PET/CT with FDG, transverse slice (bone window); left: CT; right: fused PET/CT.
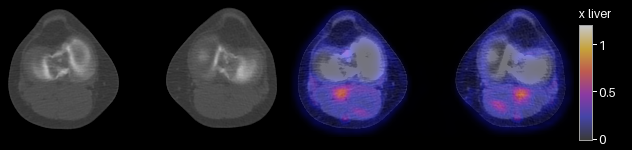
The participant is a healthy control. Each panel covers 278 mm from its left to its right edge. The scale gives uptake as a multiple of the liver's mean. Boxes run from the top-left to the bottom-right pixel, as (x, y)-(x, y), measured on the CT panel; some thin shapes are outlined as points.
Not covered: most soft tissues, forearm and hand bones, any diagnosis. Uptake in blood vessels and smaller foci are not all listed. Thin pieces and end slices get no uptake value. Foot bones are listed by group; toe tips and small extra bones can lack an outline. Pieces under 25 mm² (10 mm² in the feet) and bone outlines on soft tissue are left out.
Level of the knees.
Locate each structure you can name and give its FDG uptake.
| Structure | Location | Uptake |
|---|---|---|
| left femur | (194, 43)-(210, 66) | - |
| left tibia | (196, 36)-(261, 83) | mean uptake 0.1 times the liver's |
| right tibia | (27, 37)-(94, 81) | mean uptake 0.1 times the liver's |